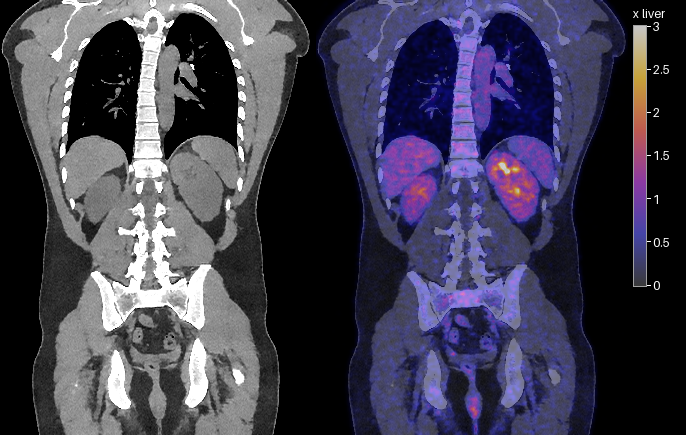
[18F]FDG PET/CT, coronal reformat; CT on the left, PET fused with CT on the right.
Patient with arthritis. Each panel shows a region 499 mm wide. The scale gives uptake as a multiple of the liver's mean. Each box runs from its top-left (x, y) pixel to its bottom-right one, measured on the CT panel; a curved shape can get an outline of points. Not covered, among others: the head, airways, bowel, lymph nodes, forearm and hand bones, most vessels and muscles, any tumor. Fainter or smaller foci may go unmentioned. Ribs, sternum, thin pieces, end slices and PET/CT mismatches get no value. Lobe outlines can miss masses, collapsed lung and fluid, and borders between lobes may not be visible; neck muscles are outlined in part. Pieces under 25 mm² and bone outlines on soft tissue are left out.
The plane lies in the back part of the trunk.
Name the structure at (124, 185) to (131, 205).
Right psoas.
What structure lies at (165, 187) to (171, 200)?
Left psoas.
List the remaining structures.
Left femur: (233, 369) to (244, 384)
Left kidney: (171, 152) to (223, 220); mean uptake 1.4 times the liver's
Aorta: (158, 44) to (179, 131); mean uptake 0.8 times the liver's
Right scapula: outline (63, 0) (77, 0) (80, 2) (89, 2) (90, 1) (99, 0) (96, 3) (87, 3) (81, 5) (70, 17) (65, 27) (65, 38) (64, 41) (62, 42) (61, 54) (57, 60) (53, 58) (51, 54) (63, 40) (65, 36) (65, 24) (66, 21) (69, 18) (74, 9) (74, 6) (69, 1) (63, 1); mean uptake 0.4 times the liver's
Right upper lobe: (79, 19) to (141, 65); mean uptake 0.3 times the liver's
Right deep back muscles: (110, 246) to (128, 273) and (130, 0) to (148, 15); mean uptake 0.4 times the liver's
Left gluteus maximus: (214, 380) to (254, 434) and (230, 307) to (257, 374); mean uptake 0.2 times the liver's
Left scapula: outline (227, 0) (232, 0) (235, 5) (237, 6) (237, 8) (240, 11) (240, 13) (242, 14) (243, 17) (243, 30) (247, 34) (251, 35) (252, 37) (252, 39) (249, 43) (245, 43) (243, 39) (243, 19) (241, 18) (238, 9) (236, 8) (235, 5) (233, 5) (230, 1)
Left upper lobe: (166, 11) to (237, 91); mean uptake 0.3 times the liver's
Spleen: (192, 135) to (237, 188); mean uptake 0.8 times the liver's
Sacrum: (112, 277) to (187, 320); mean uptake 0.6 times the liver's
Right lower lobe: (66, 60) to (140, 160); mean uptake 0.3 times the liver's
Right gluteus medius: (80, 277) to (100, 333); mean uptake 0.2 times the liver's
Liver: (65, 135) to (125, 196); mean uptake on this slice 1.0 times the whole liver's mean
Left gluteus medius: (204, 271) to (229, 345); mean uptake 0.2 times the liver's
Left lower lobe: (165, 81) to (237, 156) and (174, 70) to (178, 80); mean uptake 0.3 times the liver's
Right ilium: (90, 270) to (120, 330); mean uptake 0.5 times the liver's
Right kidney: (84, 174) to (120, 221); mean uptake 1.2 times the liver's
Left deep back muscles: (157, 0) to (173, 14) and (178, 252) to (181, 255); mean uptake 0.3 times the liver's
Right gluteus maximus: (56, 310) to (98, 434); mean uptake 0.2 times the liver's
Pulmonary artery: (181, 64) to (187, 69)
Right hip bone: (107, 349) to (130, 408); mean uptake 0.4 times the liver's
Right ribs: (122, 17) to (133, 25) and (138, 34) to (142, 41) and (79, 37) to (89, 49) and (70, 60) to (76, 70) and (65, 77) to (72, 85) and (63, 90) to (70, 100) and (63, 105) to (68, 116) and (62, 122) to (67, 135) and (60, 144) to (64, 156) and (129, 165) to (132, 171) and (62, 167) to (65, 181) and (70, 199) to (74, 208)
Left ilium: (183, 264) to (210, 333); mean uptake 0.5 times the liver's
Left ribs: outline (186, 4) (198, 5) (209, 15) (211, 15) (215, 20) (202, 13) (201, 11) (186, 9) (183, 6) and (166, 20) to (172, 28) and (162, 36) to (164, 43) and (225, 41) to (232, 49) and (232, 59) to (239, 66) and (237, 76) to (243, 84) and (238, 91) to (243, 100) and (237, 106) to (243, 119) and (237, 124) to (242, 139) and (238, 146) to (243, 161) and (163, 165) to (165, 170) and (237, 177) to (241, 190) and (226, 200) to (229, 209)
Left hip bone: (185, 335) to (207, 406); mean uptake 0.4 times the liver's
Vertebrae (parts of 17 levels): (149, 0) to (155, 4) and (168, 2) to (174, 9) and (143, 9) to (164, 18) and (133, 17) to (146, 28) and outline (158, 17) (164, 19) (165, 21) (162, 28) (160, 29) (163, 32) (162, 35) (143, 33) (146, 30) (147, 32) (153, 32) (158, 28) and (143, 36) to (160, 50) and (142, 50) to (158, 64) and (140, 64) to (154, 76) and (138, 77) to (153, 89) and (136, 91) to (153, 104) and (135, 106) to (156, 120) and (135, 122) to (159, 136) and (133, 140) to (160, 155) and (133, 159) to (162, 176) and (152, 179) to (160, 190) and (135, 180) to (143, 193) and (133, 202) to (142, 215) and (156, 202) to (164, 215) and outline (138, 220) (146, 230) (146, 239) (143, 242) (142, 251) (137, 234) (119, 234) (118, 230) (119, 226) (131, 229) and (152, 220) to (172, 249) and outline (161, 241) (163, 242) (165, 249) (171, 253) (168, 255) (163, 253) (160, 256) (160, 260) (157, 264) (152, 251) (158, 251) (160, 249) and outline (135, 242) (137, 242) (137, 248) (139, 249) (140, 254) (143, 254) (145, 251) (146, 252) (144, 259) (141, 261) (140, 268) (140, 266) (135, 261) (136, 255) (131, 253) and (154, 260) to (181, 278) and (124, 261) to (143, 279); mean uptake 0.8 times the liver's
On PET there is increased uptake at (177, 167) to (180, 169), (182, 161) to (203, 174) and (197, 187) to (203, 194), in or next to the left kidney (brightest of these: peak above 3 times the liver's mean, the top of the scale).